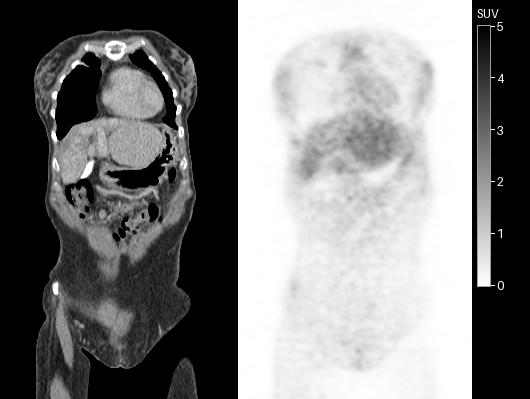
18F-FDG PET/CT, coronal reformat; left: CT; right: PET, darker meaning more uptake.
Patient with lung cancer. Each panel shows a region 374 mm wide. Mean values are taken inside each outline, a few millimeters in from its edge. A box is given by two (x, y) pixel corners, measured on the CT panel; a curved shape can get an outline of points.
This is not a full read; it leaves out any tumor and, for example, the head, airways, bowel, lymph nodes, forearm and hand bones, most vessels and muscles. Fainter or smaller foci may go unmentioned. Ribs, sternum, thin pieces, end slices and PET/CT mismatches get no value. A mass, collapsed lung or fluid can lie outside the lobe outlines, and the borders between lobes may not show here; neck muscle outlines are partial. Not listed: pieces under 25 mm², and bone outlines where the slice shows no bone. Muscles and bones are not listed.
The plane lies in the front part of the trunk.
| Structure | Location | Uptake |
|---|---|---|
| liver | (59, 118)-(162, 183) | SUVmean 2.0 |
| left lower lobe | (163, 107)-(176, 128) | - |
| right lower lobe | (57, 133)-(65, 138) | - |
| right middle lobe | (55, 73)-(98, 132) | SUVmean 0.3 |
| left upper lobe | outline (138, 51) (143, 52) (146, 59) (164, 77) (164, 81) (171, 92) (174, 108) (173, 106) (166, 106) (165, 96) (161, 93) (158, 82) (153, 75) (142, 66) (133, 63) (130, 59) (130, 54) | - |
| right upper lobe | (73, 54)-(100, 74) | - |
| stomach | outline (165, 133) (170, 133) (176, 154) (172, 164) (167, 167) (159, 183) (125, 190) (124, 188) (112, 188) (99, 177) (99, 172) (102, 170) (143, 169) (160, 151) | SUVmean 0.8 |
| myocardium | (136, 79)-(164, 113) | - |
| left ventricle | (144, 88)-(159, 110) | SUVmean 1.2 |
| right ventricle | (102, 67)-(151, 119) | SUVmean 1.2 |
| portal and splenic vein | (101, 154)-(105, 156) | - |